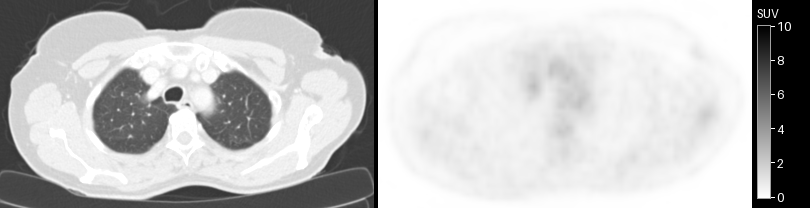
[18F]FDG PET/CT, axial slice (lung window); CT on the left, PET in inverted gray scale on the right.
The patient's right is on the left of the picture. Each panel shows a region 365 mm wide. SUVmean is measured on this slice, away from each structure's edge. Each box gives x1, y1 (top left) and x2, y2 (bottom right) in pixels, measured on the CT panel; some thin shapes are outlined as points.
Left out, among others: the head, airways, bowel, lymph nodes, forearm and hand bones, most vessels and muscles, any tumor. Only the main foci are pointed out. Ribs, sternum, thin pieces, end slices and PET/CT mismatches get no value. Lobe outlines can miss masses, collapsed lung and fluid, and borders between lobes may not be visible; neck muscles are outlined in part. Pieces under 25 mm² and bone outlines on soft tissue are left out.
The slice passes through the chest.
| Structure | Location | Uptake |
|---|---|---|
| left upper lobe | x1=196 y1=70 x2=271 y2=149 | SUVmean 0.5 |
| right upper lobe | x1=93 y1=68 x2=177 y2=154 | SUVmean 0.6 |
| left deep back muscles | x1=190 y1=150 x2=215 y2=169 | SUVmean 0.8 |
| right deep back muscles | x1=153 y1=151 x2=183 y2=171 | SUVmean 0.8 |
| left clavicle | x1=195 y1=52 x2=209 y2=68 | - |
| right clavicle | x1=156 y1=56 x2=165 y2=63 | - |
| left scapula | outline 310,105 318,106 322,117 309,129 310,146 305,166 298,168 299,154 289,150 261,167 252,168 294,140 304,111 | SUVmean 0.8 |
| right scapula | outline 52,128 64,131 69,148 90,167 119,172 125,181 100,173 90,183 82,182 80,178 86,172 85,167 69,152 62,138 50,134 | - |
| sternum | x1=157 y1=43 x2=201 y2=61 | - |
| vertebrae (parts of two levels) | x1=170 y1=110 x2=191 y2=118 and x1=167 y1=113 x2=204 y2=163 | - |
| right ribs | x1=127 y1=50 x2=144 y2=67 and x1=87 y1=85 x2=100 y2=107 and x1=87 y1=131 x2=103 y2=149 | - |
| left ribs | x1=213 y1=50 x2=239 y2=71 and x1=269 y1=91 x2=280 y2=110 and x1=269 y1=124 x2=278 y2=140 | - |